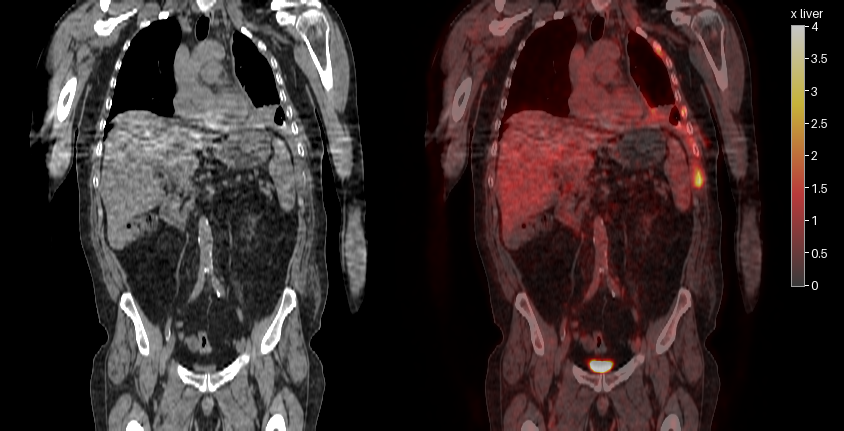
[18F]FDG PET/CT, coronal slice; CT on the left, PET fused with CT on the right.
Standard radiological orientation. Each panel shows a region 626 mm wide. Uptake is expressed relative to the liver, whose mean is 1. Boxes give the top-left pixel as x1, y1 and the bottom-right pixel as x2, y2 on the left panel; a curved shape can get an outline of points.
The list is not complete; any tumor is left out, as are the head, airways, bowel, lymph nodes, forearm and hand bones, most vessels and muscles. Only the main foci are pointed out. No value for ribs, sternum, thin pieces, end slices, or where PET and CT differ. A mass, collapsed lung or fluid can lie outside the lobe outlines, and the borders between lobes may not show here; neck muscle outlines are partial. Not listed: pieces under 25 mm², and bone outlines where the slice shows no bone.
The plane lies in the middle of the trunk.
| Structure | Location | Uptake |
|---|---|---|
| bladder | x1=193 y1=362 x2=215 y2=374 | peak above the display maximum of 4 x liver |
| left kidney | x1=244 y1=215 x2=257 y2=239 | - |
| liver | x1=100 y1=109 x2=203 y2=249 | mean uptake on this slice 1.0 times the whole liver's mean |
| lower lobe of the left lung | x1=275 y1=112 x2=283 y2=124 | - |
| lower lobe of the right lung | outline 113,103 134,103 135,106 149,106 149,108 125,108 124,111 117,111 114,118 110,118 107,122 109,127 104,136 104,128 and x1=151 y1=109 x2=166 y2=115 | - |
| middle lobe of the right lung | x1=113 y1=84 x2=174 y2=115 | about 0.4 x liver |
| upper lobe of the left lung | x1=233 y1=31 x2=279 y2=105 and x1=276 y1=106 x2=282 y2=115 | about 0.3 x liver |
| upper lobe of the right lung | x1=116 y1=19 x2=180 y2=86 | about 0.3 x liver |
| pancreas | x1=181 y1=194 x2=193 y2=214 and x1=262 y1=184 x2=271 y2=196 | - |
| spleen | x1=269 y1=137 x2=300 y2=211 | about 0.7 x liver |
| stomach with its contents | x1=214 y1=125 x2=270 y2=168 | about 0.2 x liver |
| heart muscle | outline 225,87 230,87 231,91 239,91 240,94 243,94 249,106 245,121 242,124 237,124 236,127 214,127 213,124 210,124 210,119 216,125 233,125 242,115 243,106 236,96 218,96 220,91 225,90 | - |
| right atrium | x1=173 y1=91 x2=203 y2=124 | about 0.8 x liver |
| left ventricle | x1=205 y1=97 x2=242 y2=124 | about 0.8 x liver |
| aorta | x1=187 y1=41 x2=223 y2=105 and x1=198 y1=215 x2=212 y2=268 | about 0.7 x liver |
| left iliac artery | outline 210,265 213,274 217,280 220,281 221,286 223,287 223,296 218,296 214,289 211,275 208,274 207,271 207,269 210,268 and x1=238 y1=312 x2=241 y2=321 | - |
| left external iliac artery | x1=241 y1=337 x2=245 y2=343 | - |
| right iliac artery | x1=191 y1=269 x2=205 y2=299 and x1=165 y1=319 x2=170 y2=339 | - |
| left external iliac or femoral vein | x1=236 y1=340 x2=243 y2=355 | - |
| right external iliac or femoral vein | x1=167 y1=334 x2=174 y2=358 | - |
| IVC | x1=194 y1=262 x2=195 y2=268 | - |
| portal or splenic vein | x1=159 y1=166 x2=192 y2=186 and x1=223 y1=181 x2=226 y2=186 | - |
| pulmonary artery | x1=199 y1=66 x2=221 y2=80 | about 0.7 x liver |
| left gluteus medius | x1=289 y1=315 x2=300 y2=358 | about 0.3 x liver |
| right gluteus medius | x1=109 y1=325 x2=123 y2=368 | - |
| left gluteus minimus | x1=278 y1=319 x2=292 y2=358 | about 0.3 x liver |
| right gluteus minimus | x1=124 y1=315 x2=134 y2=355 | about 0.4 x liver |
| left iliopsoas muscle | outline 278,300 280,300 278,314 272,324 269,325 268,330 263,334 259,344 259,352 264,364 271,365 271,368 274,369 271,393 268,399 264,399 260,393 252,356 246,349 246,340 251,333 253,325 256,322 260,322 261,319 265,319 266,315 273,311 | about 0.3 x liver |
| right iliopsoas muscle | x1=139 y1=309 x2=165 y2=399 | about 0.4 x liver |
| left iliac bone | outline 286,287 292,290 295,305 284,315 277,343 274,344 269,352 262,352 261,347 265,334 279,314 | about 0.5 x liver |
| left pelvic bone | outline 241,356 248,356 248,358 245,364 239,365 236,374 230,377 229,380 224,380 215,389 209,389 208,375 219,375 220,372 228,369 229,365 232,365 | about 0.4 x liver |
| right iliac bone | outline 123,294 130,294 133,305 138,312 138,318 144,328 148,344 147,355 143,355 140,352 131,315 121,308 | about 0.5 x liver |
| right pubis | x1=178 y1=369 x2=205 y2=389 | about 0.5 x liver |
| left clavicle | x1=272 y1=0 x2=301 y2=8 | about 0.2 x liver |
| left femur | x1=265 y1=415 x2=285 y2=430 | about 0.4 x liver |
| right femur | x1=127 y1=419 x2=143 y2=430 | - |
| left humerus | x1=296 y1=12 x2=332 y2=90 | about 0.3 x liver |
| right humerus | x1=57 y1=78 x2=75 y2=121 | about 0.3 x liver |
| left scapula | x1=276 y1=0 x2=320 y2=30 | about 0.4 x liver |
| right scapula | x1=95 y1=0 x2=132 y2=36 | about 0.5 x liver |
| vertebra | x1=197 y1=0 x2=211 y2=11 | - |
| right ribs | x1=159 y1=9 x2=168 y2=18 and x1=140 y1=22 x2=149 y2=27 and x1=123 y1=41 x2=129 y2=49 and x1=116 y1=59 x2=120 y2=68 and x1=110 y1=78 x2=115 y2=86 and x1=106 y1=97 x2=110 y2=108 and x1=100 y1=119 x2=104 y2=130 and x1=97 y1=141 x2=101 y2=155 and x1=93 y1=175 x2=97 y2=186 | - |
| left ribs | x1=241 y1=28 x2=251 y2=36 and x1=258 y1=41 x2=265 y2=49 and x1=271 y1=59 x2=275 y2=68 and x1=276 y1=75 x2=281 y2=83 and x1=281 y1=91 x2=285 y2=99 and x1=287 y1=106 x2=291 y2=115 and x1=292 y1=122 x2=297 y2=133 and x1=299 y1=144 x2=303 y2=155 | - |
A focus of increased uptake lies in the chest, left of the midline, next to the upper lobe of the left lung and a left rib, at x1=260 y1=50 x2=269 y2=55; up to 2.1 x liver. Focal uptake in the chest, left of the midline, next to the upper lobe of the left lung, at x1=255 y1=106 x2=260 y2=111: up to 1.8 x liver. Focal uptake in the chest, left of the midline, next to the lower lobe of the left lung, at x1=281 y1=125 x2=284 y2=127: up to 1.5 x liver.
There is increased uptake at x1=299 y1=169 x2=307 y2=186 (up to 3.5 x liver).